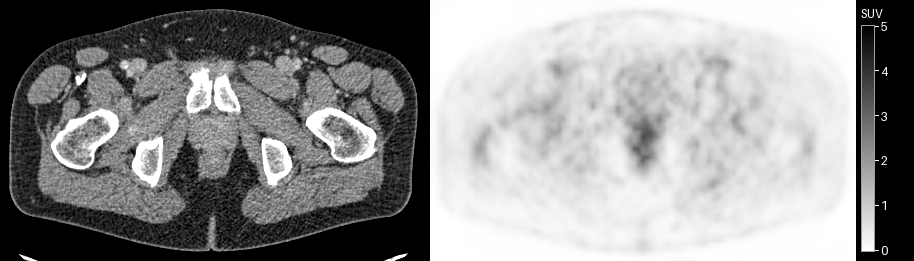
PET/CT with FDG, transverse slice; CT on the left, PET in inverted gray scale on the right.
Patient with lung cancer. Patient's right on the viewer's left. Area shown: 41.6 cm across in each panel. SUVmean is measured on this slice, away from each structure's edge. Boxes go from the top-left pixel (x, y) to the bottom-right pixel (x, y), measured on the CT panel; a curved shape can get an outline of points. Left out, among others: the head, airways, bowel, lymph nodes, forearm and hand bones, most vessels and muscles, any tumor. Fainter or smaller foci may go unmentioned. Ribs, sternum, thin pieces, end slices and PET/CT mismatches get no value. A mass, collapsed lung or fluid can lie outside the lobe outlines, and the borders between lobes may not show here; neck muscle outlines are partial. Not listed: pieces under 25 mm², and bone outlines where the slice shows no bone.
The slice passes through the pelvis.
[{"structure": "right femoral artery", "location": "(120, 61) to (128, 68)"}, {"structure": "left femoral vein", "location": "(278, 56) to (288, 68)"}, {"structure": "right femoral vein", "location": "(131, 60) to (145, 72)"}, {"structure": "left gluteus maximus", "location": "(245, 163) to (381, 222)", "uptake": "SUVmean about 0.5"}, {"structure": "right gluteus maximus", "location": "(43, 166) to (182, 220)", "uptake": "SUVmean about 0.4"}, {"structure": "left iliopsoas", "location": "(308, 72) to (336, 103)", "uptake": "SUVmean about 0.8"}, {"structure": "right iliopsoas", "location": "(88, 70) to (117, 100)", "uptake": "SUVmean about 0.7"}, {"structure": "left ischium", "location": "(261, 138) to (291, 185)", "uptake": "SUVmean about 0.9"}, {"structure": "left pubic bone", "location": "(214, 75) to (239, 114)", "uptake": "SUVmean about 1.3"}, {"structure": "right ischium", "location": "(132, 136) to (162, 186)", "uptake": "SUVmean about 1.0"}, {"structure": "right pubic bone", "location": "(186, 69) to (211, 114)", "uptake": "SUVmean about 1.4"}, {"structure": "left femur", "location": "(306, 107) to (376, 162)", "uptake": "SUVmean about 0.6"}, {"structure": "right femur", "location": "(51, 109) to (118, 168)", "uptake": "SUVmean about 0.7"}]